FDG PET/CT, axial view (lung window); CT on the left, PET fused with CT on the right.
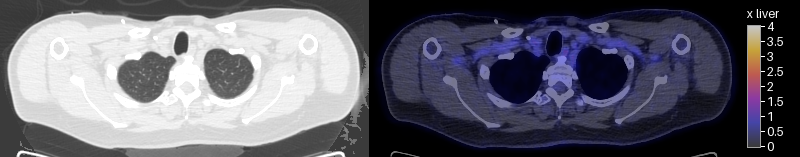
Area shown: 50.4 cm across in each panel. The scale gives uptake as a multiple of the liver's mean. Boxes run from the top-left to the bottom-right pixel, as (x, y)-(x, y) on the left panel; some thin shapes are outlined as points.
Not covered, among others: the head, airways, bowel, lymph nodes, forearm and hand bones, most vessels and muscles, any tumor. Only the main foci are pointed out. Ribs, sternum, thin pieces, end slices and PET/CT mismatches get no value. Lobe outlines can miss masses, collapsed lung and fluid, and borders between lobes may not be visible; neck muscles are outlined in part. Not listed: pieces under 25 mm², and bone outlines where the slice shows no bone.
The slice passes through the thoracic inlet.
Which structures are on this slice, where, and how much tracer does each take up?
Outlined structures:
- Upper lobe of the left lung: (204, 50)-(251, 96); about 0.2 x liver
- Upper lobe of the right lung: (119, 53)-(173, 100); about 0.2 x liver
- Left lobe of the thyroid: (182, 26)-(197, 37)
- Right lobe of the thyroid: (170, 26)-(181, 34)
- Left paraspinal muscles: (189, 100)-(208, 116); about 0.3 x liver
- Right paraspinal muscles: (161, 102)-(182, 120); about 0.3 x liver
- Left clavicle: (216, 23)-(235, 32)
- Right clavicle: (128, 28)-(149, 37); about 0.2 x liver
- Left humerus: (299, 34)-(317, 54); about 0.4 x liver
- Right humerus: (50, 37)-(68, 59); about 0.4 x liver
- Left scapula: outline (284, 76) (293, 76) (292, 82) (282, 87) (276, 100) (265, 110) (247, 122) (244, 122) (243, 119) (258, 113) (277, 96)
- Right scapula: outline (73, 75) (83, 80) (86, 96) (101, 113) (112, 121) (124, 125) (114, 126) (102, 116) (86, 99) (82, 89) (71, 81)
- Vertebrae (parts of three levels): (175, 58)-(198, 73) and (175, 74)-(198, 87) and outline (174, 90) (177, 92) (182, 92) (185, 96) (196, 90) (200, 93) (193, 100) (191, 100) (186, 107) (182, 99) (173, 91) and (165, 94)-(176, 104) and (203, 99)-(209, 104); about 0.5 x liver
- Right ribs: (126, 54)-(140, 58) and (107, 66)-(115, 78) and (170, 72)-(173, 78) and (153, 92)-(168, 102) and (115, 93)-(137, 106)
- Left ribs: (230, 49)-(243, 53) and (252, 56)-(260, 68) and (200, 73)-(203, 78) and outline (255, 85) (255, 89) (250, 96) (233, 105) (221, 105) (212, 102) (209, 97) (217, 97) (221, 100) (233, 100) (250, 91)